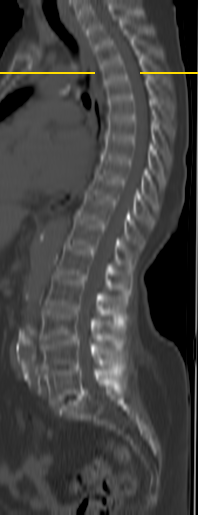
Sagittal CT along the spine; the yellow line, broken over the vertebra, marks the level of the next picture.
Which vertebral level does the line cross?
Level: T4.
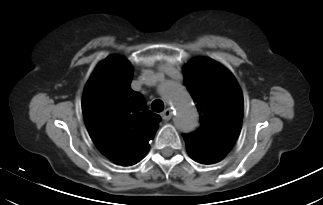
Transverse CT slice, soft-tissue window.
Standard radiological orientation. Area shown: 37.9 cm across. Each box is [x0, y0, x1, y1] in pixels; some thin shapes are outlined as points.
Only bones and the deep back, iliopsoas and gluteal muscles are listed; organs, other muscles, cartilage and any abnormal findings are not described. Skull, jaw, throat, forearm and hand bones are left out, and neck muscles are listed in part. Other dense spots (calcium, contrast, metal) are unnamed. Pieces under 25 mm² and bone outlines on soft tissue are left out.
T4 vertebra at [156, 125, 180, 148] and outline 180,156 182,159 170,169 167,176 161,167 152,159 154,157 170,160. The part of T5 is at [141, 163, 151, 171] and [153, 154, 162, 158]. The left 2nd rib is at [212, 54, 234, 74]. Left 3rd rib at [244, 100, 248, 114]. The left 4th rib is at [237, 130, 244, 150]. Left 5th rib: [182, 152, 219, 170]. Right 2nd rib: [86, 49, 108, 77]. Right 3rd rib at [77, 103, 81, 119]. The right 4th rib is at [83, 131, 92, 147]. The right 5th rib is at outline 151,150 153,151 150,158 137,170 124,172 111,168 110,164 117,166 137,165. The sternum is at [133, 45, 181, 63]. Left scapula at outline 266,121 267,125 261,128 256,135 254,149 244,161 245,171 240,175 230,175 217,180 219,175 236,168 254,145 256,125. Right scapula at outline 57,120 66,124 74,148 95,168 107,172 111,177 110,179 102,174 88,172 88,163 73,150 66,130 55,124. Left deep back muscles at [171, 165, 192, 181]. Right deep back muscles at [139, 166, 162, 181].